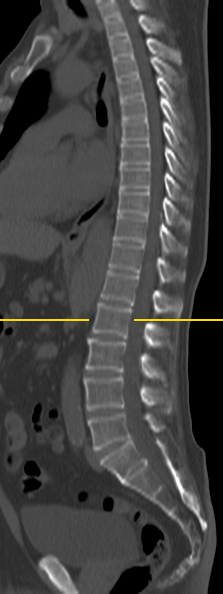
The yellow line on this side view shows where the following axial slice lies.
The line runs through the body of L2.
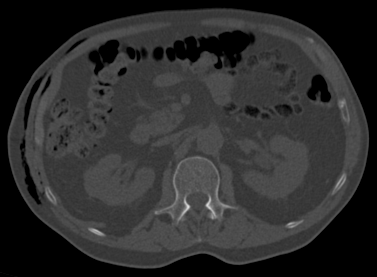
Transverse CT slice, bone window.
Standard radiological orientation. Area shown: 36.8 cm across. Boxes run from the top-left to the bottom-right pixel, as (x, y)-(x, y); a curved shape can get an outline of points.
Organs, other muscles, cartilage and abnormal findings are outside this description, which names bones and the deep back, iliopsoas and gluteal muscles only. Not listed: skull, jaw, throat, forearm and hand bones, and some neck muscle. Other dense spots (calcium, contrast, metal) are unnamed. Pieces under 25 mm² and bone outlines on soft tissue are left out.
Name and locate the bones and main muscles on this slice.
Structures:
- L2: (155, 156)-(237, 223)
- Left rib 10: (338, 99)-(349, 122)
- Left rib 11: (333, 173)-(346, 192)
- Left rib 12: (285, 220)-(303, 226)
- Right rib 11: (45, 186)-(55, 203)
- Right rib 12: (88, 227)-(103, 235)
- Left paraspinal muscles: (207, 213)-(275, 246)
- Right paraspinal muscles: (127, 220)-(194, 248)
- Left psoas muscle: (222, 167)-(231, 194)
- Right psoas muscle: (162, 173)-(171, 200)